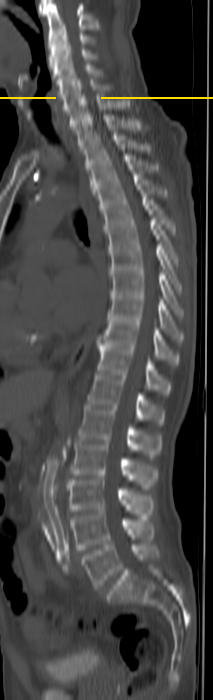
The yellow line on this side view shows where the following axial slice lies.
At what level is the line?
Level: C6.
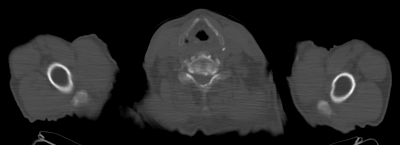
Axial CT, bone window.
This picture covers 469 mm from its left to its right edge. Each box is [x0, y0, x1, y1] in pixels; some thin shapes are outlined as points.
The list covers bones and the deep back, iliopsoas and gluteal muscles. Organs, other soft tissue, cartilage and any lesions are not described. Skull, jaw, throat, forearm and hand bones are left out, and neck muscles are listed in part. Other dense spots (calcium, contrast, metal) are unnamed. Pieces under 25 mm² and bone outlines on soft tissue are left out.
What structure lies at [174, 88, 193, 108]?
Right paraspinal muscles (part).
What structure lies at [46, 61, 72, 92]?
Right humerus.
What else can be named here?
C6: [179, 54, 219, 74] and [179, 77, 195, 83] and [199, 86, 209, 92]
Left paraspinal muscles (part): [212, 88, 229, 109]
Right scapula: [73, 91, 85, 104]
Left humerus: [330, 71, 355, 102]
Left scapula: [319, 101, 330, 113]
Part of C7: [198, 68, 230, 88] and [179, 72, 193, 79]